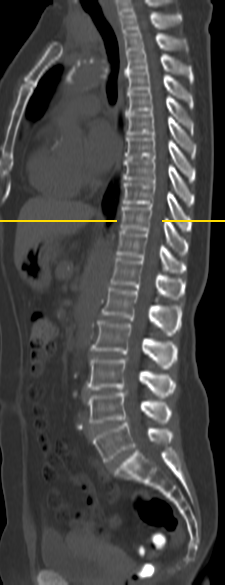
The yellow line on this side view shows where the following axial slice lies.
Level: T10.
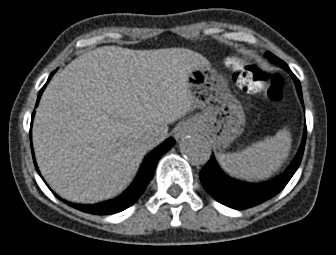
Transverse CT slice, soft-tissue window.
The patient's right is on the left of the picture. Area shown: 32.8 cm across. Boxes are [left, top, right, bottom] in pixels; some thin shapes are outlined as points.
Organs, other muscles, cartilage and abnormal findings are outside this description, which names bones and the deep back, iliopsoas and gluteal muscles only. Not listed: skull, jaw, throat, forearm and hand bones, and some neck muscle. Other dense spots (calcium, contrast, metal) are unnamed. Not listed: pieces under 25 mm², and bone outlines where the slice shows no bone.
[{"structure": "part of T9", "location": "[171, 207, 181, 224]"}, {"structure": "T10 vertebra", "location": "[146, 154, 202, 212]"}, {"structure": "left deep back muscles", "location": "[180, 207, 227, 229]"}, {"structure": "right deep back muscles", "location": "[126, 207, 171, 230]"}, {"structure": "right ribs", "location": "[35, 74, 47, 90] and [23, 113, 30, 132] and [35, 174, 57, 203] and [108, 207, 134, 221]"}, {"structure": "left ribs", "location": "[289, 65, 302, 80] and [306, 111, 311, 132] and [277, 170, 299, 200] and [213, 201, 239, 215]"}]